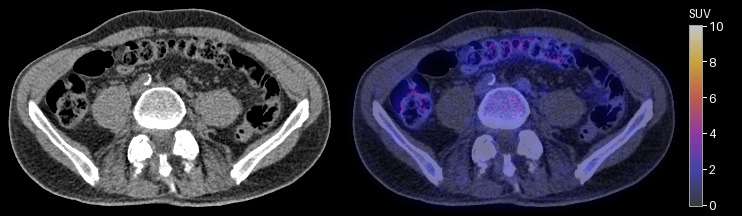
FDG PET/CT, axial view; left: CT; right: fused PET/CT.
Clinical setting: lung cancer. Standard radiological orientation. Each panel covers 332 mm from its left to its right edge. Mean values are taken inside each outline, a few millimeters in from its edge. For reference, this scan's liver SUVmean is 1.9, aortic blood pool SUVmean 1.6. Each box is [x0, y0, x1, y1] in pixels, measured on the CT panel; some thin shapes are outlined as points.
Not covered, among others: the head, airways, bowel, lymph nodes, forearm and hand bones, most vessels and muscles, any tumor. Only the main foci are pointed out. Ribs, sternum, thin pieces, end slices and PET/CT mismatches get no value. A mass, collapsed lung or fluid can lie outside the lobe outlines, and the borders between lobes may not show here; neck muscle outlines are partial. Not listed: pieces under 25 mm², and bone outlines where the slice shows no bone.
Lower abdomen, at the iliac crests.
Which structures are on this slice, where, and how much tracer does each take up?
Left iliac artery: [176, 78, 187, 91]. The right iliac artery is at [140, 74, 150, 83]. Left iliac vein: [168, 80, 181, 90]. The right iliac vein is at [129, 83, 142, 94]. The left paraspinal muscles are at [179, 161, 225, 196], mean SUV 0.8. Right paraspinal muscles, [102, 157, 161, 196], mean SUV 0.9. Left gluteus medius [259, 131, 298, 167]: mean SUV 0.6. Right gluteus medius outline 36,131 41,131 54,146 58,147 71,161 73,168 65,167 46,153 37,140: mean SUV 0.6. Left psoas muscle, [194, 91, 236, 126], mean SUV 0.7. Left iliacus muscle: [251, 138, 264, 145]. The right psoas muscle is at [93, 87, 130, 131], mean SUV 0.7. The right iliacus muscle is at [63, 135, 85, 150]. Left iliac bone outline 303,98 309,101 309,116 237,183 231,177 234,164 278,134: mean SUV 1.5. The right iliac bone is at outline 29,100 35,101 63,141 92,161 98,172 98,180 93,185 31,119, mean SUV 1.5. The vertebrae (parts of two levels) are at [134, 88, 185, 127] and [173, 131, 197, 170] and [127, 136, 155, 175] and [174, 138, 183, 143] and [136, 141, 153, 156] and [160, 161, 170, 179], mean SUV 2.1.